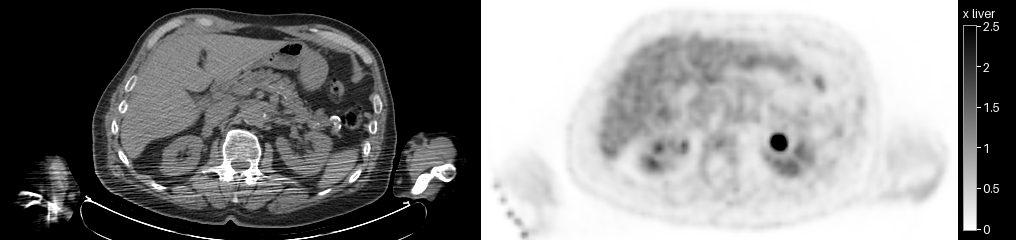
FDG PET/CT, axial view; left: CT; right: PET, darker meaning more uptake.
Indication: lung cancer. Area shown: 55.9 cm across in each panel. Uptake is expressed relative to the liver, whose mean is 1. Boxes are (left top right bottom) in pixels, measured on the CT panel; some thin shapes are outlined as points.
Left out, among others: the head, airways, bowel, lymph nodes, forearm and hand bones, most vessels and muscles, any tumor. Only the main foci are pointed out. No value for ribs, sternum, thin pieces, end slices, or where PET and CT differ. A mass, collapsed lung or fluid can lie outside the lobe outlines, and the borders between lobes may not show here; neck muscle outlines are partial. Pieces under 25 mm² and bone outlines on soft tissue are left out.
The slice passes through the abdomen.
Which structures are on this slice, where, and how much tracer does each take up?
Left kidney (275 131 332 175): mean uptake 1.1 times the liver's. Right kidney, (161 135 202 175), mean uptake 1.1 times the liver's. Liver, (120 31 288 157), mean uptake on this slice 1.0 times the whole liver's mean. Pancreas, outline 260,70 270,70 274,74 278,72 281,76 287,76 302,106 308,112 312,115 321,112 336,123 321,125 316,120 299,120 292,112 285,112 281,102 283,97 268,89 243,87 238,92 233,91 235,83 251,72, mean uptake 0.6 times the liver's. Spleen: (319 148 357 188). The stomach is at (255 42 328 91), mean uptake 0.8 times the liver's. The aorta is at (242 104 263 124), mean uptake 0.9 times the liver's. Inferior vena cava (206 99 233 124): mean uptake 0.8 times the liver's. Portal and splenic vein at (270 94 278 105) and (239 88 251 93). The left deep back muscles are at (243 180 300 211), mean uptake 0.4 times the liver's. Right deep back muscles (175 177 231 206): mean uptake 0.4 times the liver's. Left psoas: (264 145 271 166). Right psoas: (210 143 218 162). Left humerus, (412 163 453 194), mean uptake 0.2 times the liver's. The right humerus is at (18 192 42 206) and (48 203 57 218). Vertebrae (parts of two levels) (203 130 269 183) and (226 176 231 180): mean uptake 0.8 times the liver's. Right ribs at (125 76 136 90) and (119 101 126 112) and (112 121 117 132) and (118 150 127 164) and (151 182 164 189). Left ribs: (369 121 376 132) and (364 143 369 154) and (350 171 360 181) and (319 189 330 194).
On PET there is increased uptake at (290 134 305 150), in or next to the left kidney (peak above 2.5 times the liver's mean, the top of the scale).